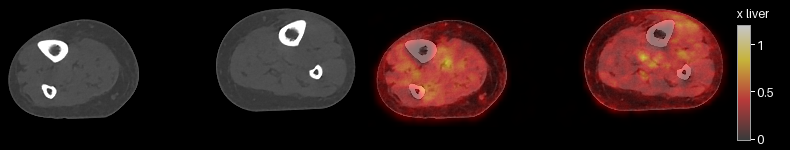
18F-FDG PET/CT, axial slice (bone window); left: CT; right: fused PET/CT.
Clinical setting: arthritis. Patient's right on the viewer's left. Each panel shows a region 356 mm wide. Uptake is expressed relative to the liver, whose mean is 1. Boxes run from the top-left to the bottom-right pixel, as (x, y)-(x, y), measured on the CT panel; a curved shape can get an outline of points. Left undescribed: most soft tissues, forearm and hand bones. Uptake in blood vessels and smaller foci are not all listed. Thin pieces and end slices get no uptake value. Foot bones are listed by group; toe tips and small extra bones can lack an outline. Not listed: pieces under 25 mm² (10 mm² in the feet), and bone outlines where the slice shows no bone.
The slice passes through the lower legs.
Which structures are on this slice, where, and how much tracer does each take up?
[{"structure": "left fibula", "location": "(310, 64)-(323, 79)"}, {"structure": "right fibula", "location": "(41, 83)-(57, 99)"}, {"structure": "left tibia", "location": "(278, 18)-(306, 46)", "uptake": "about 0.1 x liver"}, {"structure": "right tibia", "location": "(38, 38)-(68, 62)", "uptake": "about 0.1 x liver"}]